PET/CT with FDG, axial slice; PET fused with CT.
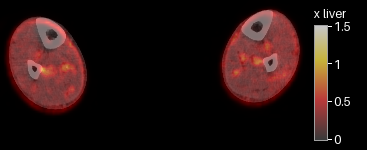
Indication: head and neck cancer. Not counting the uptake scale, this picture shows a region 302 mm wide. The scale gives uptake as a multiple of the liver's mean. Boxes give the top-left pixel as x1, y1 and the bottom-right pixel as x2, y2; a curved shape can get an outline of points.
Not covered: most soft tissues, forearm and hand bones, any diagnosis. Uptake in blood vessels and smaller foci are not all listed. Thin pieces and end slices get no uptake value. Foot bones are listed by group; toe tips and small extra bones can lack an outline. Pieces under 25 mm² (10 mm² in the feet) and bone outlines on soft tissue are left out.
Lower legs.
| Structure | Location | Uptake |
|---|---|---|
| left fibula | x1=263 y1=54 x2=277 y2=71 | - |
| right fibula | x1=27 y1=60 x2=41 y2=78 | - |
| left tibia | x1=242 y1=10 x2=272 y2=40 | mean uptake 0.1 times the liver's |
| right tibia | x1=36 y1=17 x2=65 y2=49 | mean uptake 0.1 times the liver's |